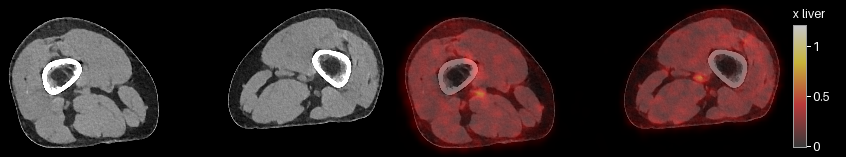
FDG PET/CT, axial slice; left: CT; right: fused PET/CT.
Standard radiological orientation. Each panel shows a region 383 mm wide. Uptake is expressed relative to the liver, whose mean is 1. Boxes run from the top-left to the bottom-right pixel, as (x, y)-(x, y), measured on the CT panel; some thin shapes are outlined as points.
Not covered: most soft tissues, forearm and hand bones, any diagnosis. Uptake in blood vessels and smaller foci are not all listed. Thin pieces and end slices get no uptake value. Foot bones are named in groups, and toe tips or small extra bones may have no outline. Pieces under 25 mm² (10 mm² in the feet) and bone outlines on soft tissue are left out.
The slice passes through the thighs.
Outlined structures:
Left femur: (313, 48)-(352, 86); mean uptake 0.1 times the liver's
Right femur: (41, 57)-(81, 94); mean uptake 0.1 times the liver's